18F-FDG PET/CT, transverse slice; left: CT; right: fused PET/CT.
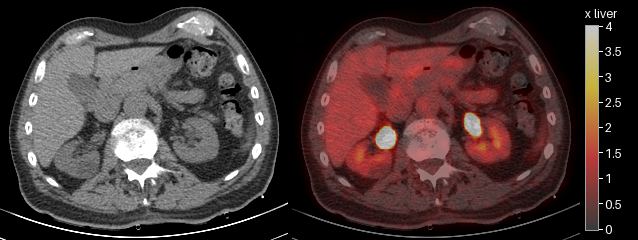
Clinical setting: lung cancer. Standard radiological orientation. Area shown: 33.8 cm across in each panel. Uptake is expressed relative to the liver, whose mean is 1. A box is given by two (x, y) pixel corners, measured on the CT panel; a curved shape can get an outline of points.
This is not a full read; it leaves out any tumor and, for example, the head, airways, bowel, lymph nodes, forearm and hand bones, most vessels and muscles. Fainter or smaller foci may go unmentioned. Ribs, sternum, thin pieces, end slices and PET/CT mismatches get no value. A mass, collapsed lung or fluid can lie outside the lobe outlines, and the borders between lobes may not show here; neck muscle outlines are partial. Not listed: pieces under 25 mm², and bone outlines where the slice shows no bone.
Abdominal level.
Gallbladder, (67, 74)-(96, 100), mean uptake 0.5 times the liver's. Left kidney, (172, 118)-(219, 161), mean uptake 1.4 times the liver's. Right kidney, (55, 141)-(98, 177), mean uptake 1.3 times the liver's. Liver outline (87, 45) (93, 48) (96, 56) (102, 51) (134, 47) (161, 47) (161, 50) (115, 76) (109, 73) (101, 77) (93, 73) (88, 76) (70, 73) (66, 81) (69, 90) (83, 106) (83, 124) (75, 135) (61, 144) (49, 165) (43, 167) (34, 150) (33, 120) (47, 66) (53, 57) (67, 48): mean uptake on this slice 1.1 times the whole liver's mean. Pancreas (103, 73)-(164, 95) and (201, 111)-(216, 120): mean uptake 0.7 times the liver's. The spleen is at (243, 130)-(251, 149). Stomach (137, 45)-(186, 76): mean uptake 1.0 times the liver's. The aorta is at (124, 96)-(147, 117), mean uptake 1.0 times the liver's. Inferior vena cava (94, 97)-(119, 122): mean uptake 0.9 times the liver's. Left deep back muscles (150, 174)-(209, 209): mean uptake 0.3 times the liver's. The right deep back muscles are at (77, 183)-(138, 210), mean uptake 0.4 times the liver's. Left psoas: (160, 141)-(172, 160). Right psoas at (104, 146)-(115, 168). Vertebrae (parts of two levels) at (113, 121)-(134, 134) and (115, 132)-(156, 160) and outline (152, 164) (166, 170) (155, 176) (146, 177) (142, 182) (142, 186) (136, 178) (129, 179) (126, 170) (141, 176). Right ribs at (35, 63)-(43, 81) and (29, 93)-(36, 105) and (26, 123)-(30, 133) and (28, 153)-(34, 165) and (46, 177)-(56, 186). Left ribs at (239, 56)-(247, 72) and (252, 88)-(257, 97) and (256, 113)-(262, 123) and (253, 145)-(260, 157) and (226, 171)-(236, 179).
On PET there is increased uptake at (172, 112)-(190, 137) and (187, 144)-(193, 148), in or next to the left kidney (highest among them: peak above 4 times the liver's mean, the top of the scale).
There is also increased uptake at (83, 126)-(104, 149) (peak above 4 times the liver's mean, the top of the scale).